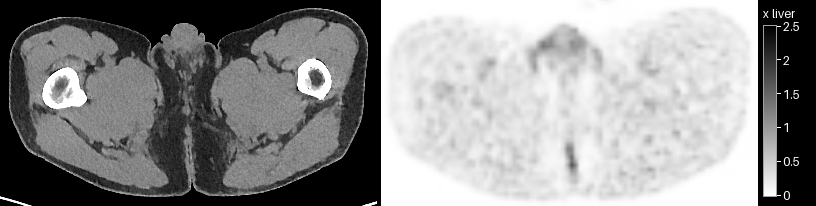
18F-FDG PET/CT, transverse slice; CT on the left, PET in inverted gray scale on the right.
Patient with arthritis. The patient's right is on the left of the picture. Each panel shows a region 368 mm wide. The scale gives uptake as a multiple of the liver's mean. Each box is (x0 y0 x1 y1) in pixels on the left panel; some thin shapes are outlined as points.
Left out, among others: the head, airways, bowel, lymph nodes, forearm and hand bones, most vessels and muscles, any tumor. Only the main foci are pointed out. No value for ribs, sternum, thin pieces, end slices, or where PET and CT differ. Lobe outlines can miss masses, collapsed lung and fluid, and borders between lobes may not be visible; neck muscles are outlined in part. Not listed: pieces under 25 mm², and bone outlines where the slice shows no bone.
Upper thighs.
| Structure | Location | Uptake |
|---|---|---|
| left gluteus maximus | (229 109 338 185) | about 0.3 x liver |
| right gluteus maximus | outline 41,117 57,118 102,157 113,160 146,158 163,177 157,183 124,182 70,162 45,148 39,140 36,121 | about 0.4 x liver |
| left femur | (297 57 331 98) | about 0.3 x liver |
| right femur | (42 66 86 108) | about 0.4 x liver |